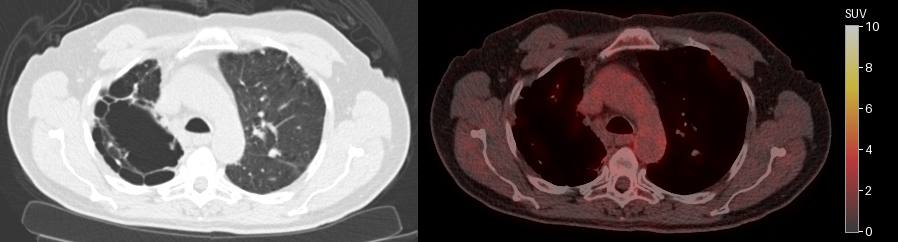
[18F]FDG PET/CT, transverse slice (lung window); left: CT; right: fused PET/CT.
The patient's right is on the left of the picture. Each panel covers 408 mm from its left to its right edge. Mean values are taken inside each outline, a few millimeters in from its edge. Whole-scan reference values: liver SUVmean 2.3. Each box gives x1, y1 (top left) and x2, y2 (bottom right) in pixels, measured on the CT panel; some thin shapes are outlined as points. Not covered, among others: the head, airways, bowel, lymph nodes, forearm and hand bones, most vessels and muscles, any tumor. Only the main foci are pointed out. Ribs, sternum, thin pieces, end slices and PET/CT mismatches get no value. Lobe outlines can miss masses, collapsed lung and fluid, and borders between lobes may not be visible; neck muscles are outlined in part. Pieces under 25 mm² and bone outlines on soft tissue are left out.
Thoracic level.
Structures:
- Lower lobe of the left lung: x1=226 y1=152 x2=306 y2=194; mean SUV 0.4, well below the liver
- Upper lobe of the left lung: x1=218 y1=47 x2=325 y2=166; mean SUV 0.5, well below the liver
- Upper lobe of the right lung: x1=92 y1=60 x2=183 y2=185; mean SUV 0.5, well below the liver
- Aorta: x1=180 y1=69 x2=243 y2=162; mean SUV 1.9, below the liver
- Left paraspinal muscles: x1=204 y1=200 x2=239 y2=217; mean SUV 0.9
- Right paraspinal muscles: x1=158 y1=198 x2=196 y2=217; mean SUV 0.9
- Left scapula: outline 351,147 361,148 363,153 350,160 346,174 332,187 315,193 308,200 305,211 291,214 290,212 301,206 311,194 330,186 344,172
- Right scapula: outline 58,129 63,133 63,152 73,171 91,183 98,193 111,198 115,206 105,199 92,199 90,186 74,175 66,165 61,155 60,141 49,134 51,130
- Sternum: x1=182 y1=28 x2=234 y2=55
- Vertebrae (parts of two levels): x1=193 y1=147 x2=203 y2=156 and x1=200 y1=147 x2=214 y2=166 and outline 189,163 195,170 212,170 214,183 236,200 229,203 212,197 198,205 186,196 163,199 164,193 187,182; mean SUV 1.3
- Right ribs: x1=115 y1=56 x2=141 y2=77 and x1=87 y1=81 x2=100 y2=103 and x1=84 y1=124 x2=94 y2=157 and outline 182,168 185,171 184,180 162,193 156,188 135,193 121,191 107,179 115,178 133,186 154,187 177,177
- Left ribs: x1=264 y1=38 x2=289 y2=52 and x1=320 y1=81 x2=331 y2=109 and x1=306 y1=144 x2=325 y2=180 and outline 219,170 228,183 244,192 255,195 286,192 291,193 291,196 276,203 249,199 244,194 237,197 217,182